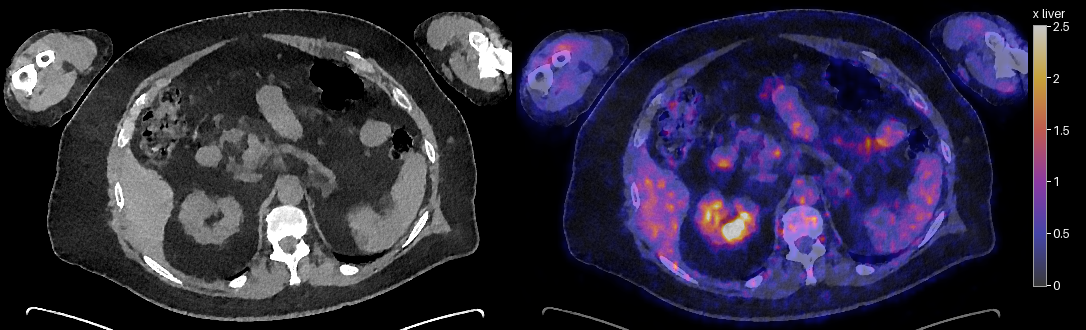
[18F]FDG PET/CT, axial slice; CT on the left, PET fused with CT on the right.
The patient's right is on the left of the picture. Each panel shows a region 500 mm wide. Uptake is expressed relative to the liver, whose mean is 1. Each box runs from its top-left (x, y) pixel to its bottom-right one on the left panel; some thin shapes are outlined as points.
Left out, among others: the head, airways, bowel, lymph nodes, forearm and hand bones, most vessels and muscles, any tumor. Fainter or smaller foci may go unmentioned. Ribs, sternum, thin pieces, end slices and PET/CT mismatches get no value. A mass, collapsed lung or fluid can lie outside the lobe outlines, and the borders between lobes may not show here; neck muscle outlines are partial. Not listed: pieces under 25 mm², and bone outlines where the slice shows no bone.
Abdominal level.
| Structure | Location | Uptake |
|---|---|---|
| left adrenal gland | (313, 174) to (334, 196) | - |
| right kidney | (178, 191) to (240, 243) | mean uptake 1.9 times the liver's |
| liver | (121, 149) to (171, 262) | mean uptake on this slice 1.0 times the whole liver's mean |
| left lower lobe | (336, 254) to (375, 262) | - |
| pancreas | (221, 128) to (243, 145) and (250, 157) to (258, 165) | - |
| spleen | (351, 154) to (426, 251) | mean uptake 0.9 times the liver's |
| aorta | (278, 175) to (303, 204) | mean uptake 0.8 times the liver's |
| inferior vena cava | (238, 172) to (258, 180) | - |
| portal and splenic vein | outline (282, 146) (292, 146) (299, 151) (314, 155) (315, 159) (331, 173) (321, 173) (314, 165) (308, 164) (303, 157) (296, 156) (291, 151) (282, 150) and (244, 140) to (268, 164) | - |
| left deep back muscles | (298, 258) to (347, 285) | mean uptake 0.3 times the liver's |
| right deep back muscles | (241, 263) to (288, 295) | mean uptake 0.3 times the liver's |
| left humerus | (480, 68) to (498, 76) | - |
| vertebrae (parts of two levels) | (267, 206) to (307, 257) and outline (307, 249) (307, 253) (297, 261) (295, 266) (295, 273) (300, 282) (290, 283) (292, 272) (288, 264) (283, 260) (272, 258) (281, 254) (297, 254) (298, 251) | mean uptake 1.0 times the liver's |
| right ribs | (118, 130) to (126, 145) and (115, 183) to (122, 206) and (143, 256) to (179, 282) and (229, 276) to (246, 286) | - |
| left ribs | (394, 89) to (410, 109) and (425, 141) to (434, 162) and (403, 212) to (427, 246) and (340, 264) to (357, 274) | - |
On PET there is increased uptake at (190, 210) to (194, 220), (197, 203) to (203, 208) and (206, 212) to (233, 240), in or next to the right kidney (brightest of these: peak over 2.5 x liver, where the scale ends).